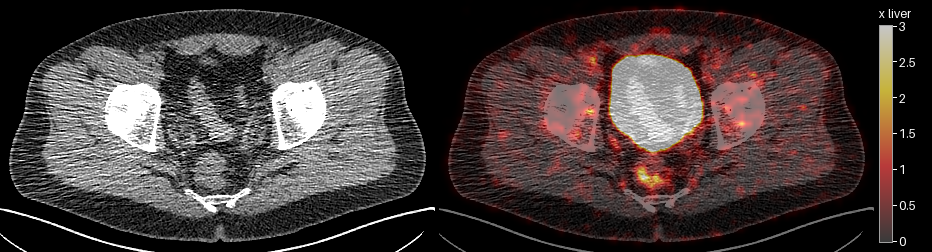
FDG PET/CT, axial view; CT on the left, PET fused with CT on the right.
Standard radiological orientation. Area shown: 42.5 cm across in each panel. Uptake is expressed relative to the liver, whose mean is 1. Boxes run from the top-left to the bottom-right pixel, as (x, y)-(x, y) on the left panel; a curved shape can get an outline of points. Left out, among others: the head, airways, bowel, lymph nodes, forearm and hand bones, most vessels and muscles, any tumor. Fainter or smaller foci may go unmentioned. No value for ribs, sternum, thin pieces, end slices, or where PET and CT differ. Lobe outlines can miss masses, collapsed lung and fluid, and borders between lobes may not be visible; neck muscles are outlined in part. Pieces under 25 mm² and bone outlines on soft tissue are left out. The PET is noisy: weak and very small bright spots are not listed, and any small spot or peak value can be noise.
Pelvic level.
The left external iliac or femoral artery is at (275, 51)-(286, 64). Right external iliac or femoral artery: (139, 53)-(152, 63). The left external iliac or femoral vein is at (263, 62)-(275, 81). Right external iliac or femoral vein: (152, 62)-(165, 78). The left gluteus maximus is at outline (383, 133) (391, 145) (392, 160) (388, 169) (379, 175) (357, 183) (316, 190) (271, 210) (243, 210) (239, 206) (272, 179) (301, 165) (337, 161) (372, 144), mean uptake 0.2 times the liver's. Right gluteus maximus (47, 141)-(195, 213): mean uptake 0.2 times the liver's. Left gluteus medius (323, 68)-(382, 158): mean uptake 0.3 times the liver's. The right gluteus medius is at (46, 85)-(95, 156), mean uptake 0.3 times the liver's. The left gluteus minimus is at (316, 90)-(349, 143), mean uptake 0.2 times the liver's. The right gluteus minimus is at outline (87, 96) (94, 102) (106, 127) (121, 143) (101, 138) (84, 121) (82, 105), mean uptake 0.3 times the liver's. Left iliopsoas, (275, 44)-(332, 78), mean uptake 0.2 times the liver's. Right iliopsoas, (96, 50)-(154, 81), mean uptake 0.3 times the liver's. Left ilium and acetabulum, (272, 81)-(325, 149), mean uptake 0.5 times the liver's. The right ilium and acetabulum are at (106, 84)-(160, 152), mean uptake 0.5 times the liver's. The sacrum is at outline (244, 188) (248, 188) (248, 193) (239, 197) (231, 207) (225, 203) (216, 203) (214, 212) (186, 193) (186, 190) (191, 190) (203, 198) (216, 194) (232, 196).
There is increased uptake outside the named organs at (200, 170)-(210, 180) (peak over 3 x liver, where the scale ends). Uptake is also increased at (170, 55)-(263, 151) (peak over 3 x liver, where the scale ends).